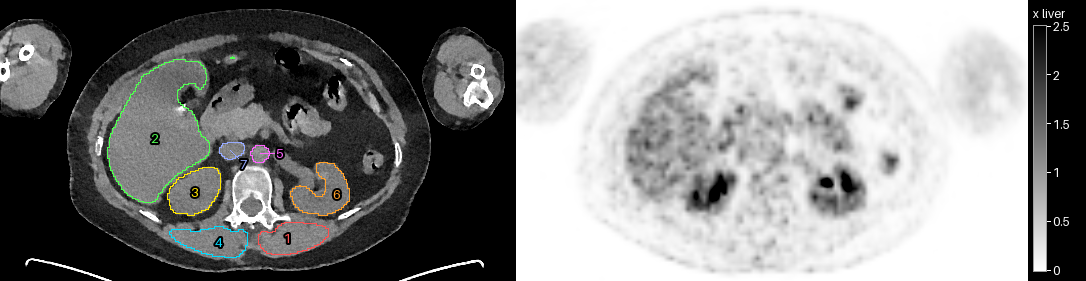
18F-FDG PET/CT, axial slice; left: CT; right: PET, darker meaning more uptake.
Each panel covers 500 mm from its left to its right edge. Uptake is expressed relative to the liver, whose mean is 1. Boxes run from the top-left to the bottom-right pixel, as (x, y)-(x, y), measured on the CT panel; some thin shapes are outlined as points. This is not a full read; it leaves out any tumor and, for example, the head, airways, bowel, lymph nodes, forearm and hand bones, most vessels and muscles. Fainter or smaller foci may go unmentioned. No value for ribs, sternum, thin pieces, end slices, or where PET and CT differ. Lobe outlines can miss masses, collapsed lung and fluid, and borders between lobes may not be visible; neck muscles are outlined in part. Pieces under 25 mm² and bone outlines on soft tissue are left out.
The slice passes through the abdomen.
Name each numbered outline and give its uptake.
1: left deep back muscles, mean uptake 0.2 times the liver's
2: liver, mean uptake on this slice 1.0 times the whole liver's mean
3: right kidney, mean uptake 2.0 times the liver's
4: right deep back muscles, mean uptake 0.3 times the liver's
5: aorta, mean uptake 0.9 times the liver's
6: left kidney, mean uptake 1.6 times the liver's
7: inferior vena cava, mean uptake 0.8 times the liver's
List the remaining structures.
Pancreas: (221, 104)-(264, 138); mean uptake 0.7 times the liver's
Stomach: (221, 81)-(251, 104); mean uptake 0.5 times the liver's
Left psoas: (277, 181)-(280, 202)
Vertebra: (226, 166)-(290, 228); mean uptake 0.6 times the liver's
Right ribs: (95, 137)-(102, 154) and (140, 211)-(159, 221)
Left ribs: (395, 143)-(400, 165) and (338, 208)-(359, 219)
On PET there is increased uptake at (304, 178)-(316, 187) and (325, 171)-(340, 193), in or next to the left kidney (highest among them: peak over 2.5 x liver, where the scale ends). Increased uptake in or close to the right kidney lies at (177, 190)-(184, 205) and (190, 174)-(211, 206); highest among them: peak over 2.5 x liver, where the scale ends.